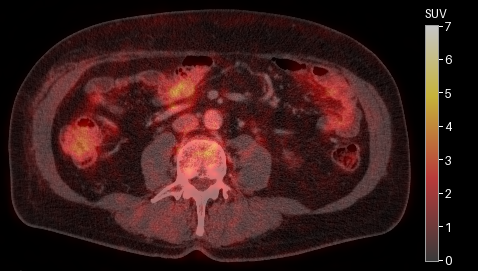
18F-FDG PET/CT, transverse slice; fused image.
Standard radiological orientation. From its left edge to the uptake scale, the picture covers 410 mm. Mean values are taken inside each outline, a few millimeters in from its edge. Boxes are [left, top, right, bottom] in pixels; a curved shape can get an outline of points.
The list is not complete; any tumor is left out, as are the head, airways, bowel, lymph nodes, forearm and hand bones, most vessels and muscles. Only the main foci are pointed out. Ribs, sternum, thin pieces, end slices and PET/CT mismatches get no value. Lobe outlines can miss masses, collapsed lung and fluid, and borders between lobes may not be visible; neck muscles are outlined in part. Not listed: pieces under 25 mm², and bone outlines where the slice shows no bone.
Abdomen.
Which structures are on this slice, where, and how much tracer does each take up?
Aorta, [203, 110, 222, 129], mean SUV 2.4. The IVC is at [172, 114, 197, 132], mean SUV 2.0. Left paraspinal muscles, [207, 199, 276, 244], mean SUV 0.9. Right paraspinal muscles, [121, 200, 194, 241], mean SUV 1.1. The left psoas muscle is at [234, 136, 270, 189], mean SUV 0.8. Right psoas muscle [143, 134, 173, 187]: mean SUV 0.8. Vertebra outline 192,140 217,143 225,154 225,173 220,182 226,186 226,198 220,187 216,198 206,200 202,235 197,233 197,202 193,196 186,198 181,193 179,198 166,195 152,201 178,178 178,153: mean SUV 2.5.